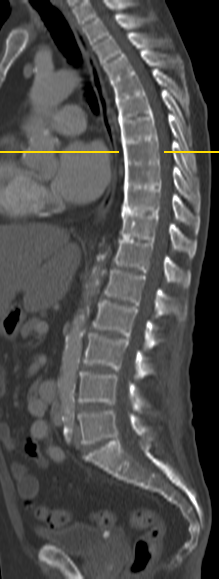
The yellow line on this side view shows where the following axial slice lies.
The line runs through the body of T8.
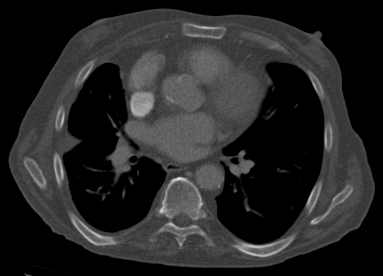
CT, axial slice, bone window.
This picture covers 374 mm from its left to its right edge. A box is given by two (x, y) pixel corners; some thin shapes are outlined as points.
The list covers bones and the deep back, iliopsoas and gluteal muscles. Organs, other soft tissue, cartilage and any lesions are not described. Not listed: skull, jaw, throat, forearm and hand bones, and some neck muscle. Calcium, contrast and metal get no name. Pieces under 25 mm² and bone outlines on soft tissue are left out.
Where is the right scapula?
At (24, 158)-(46, 188).
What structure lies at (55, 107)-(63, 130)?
Right 6th rib.
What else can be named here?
Left 7th rib: (306, 182)-(320, 215)
Right deep back muscles: (136, 236)-(175, 254)
Right 8th rib: outline (70, 213) (93, 232) (101, 236) (112, 236) (118, 243) (92, 243) (73, 224)
Left 6th rib: (324, 124)-(331, 150)
Part of T7: (176, 236)-(185, 244)
Right 5th rib: (75, 61)-(94, 86)
Left 8th rib: (232, 236)-(294, 257)
Left 4th rib: (272, 42)-(286, 52)
Left deep back muscles: (187, 238)-(225, 255)
Left scapula: outline (347, 185) (352, 188) (350, 194) (333, 207) (321, 220) (311, 223) (314, 218) (322, 215) (328, 209) (332, 199)
Left 5th rib: (309, 71)-(323, 98)
Right 7th rib: (55, 153)-(63, 187)
Sternum: (184, 23)-(225, 38)
T8 vertebra: (161, 178)-(201, 220) and outline (169, 221) (178, 227) (197, 225) (212, 239) (212, 244) (207, 244) (206, 239) (195, 232) (181, 237) (169, 231) (162, 231) (154, 240) (149, 240) (153, 233)